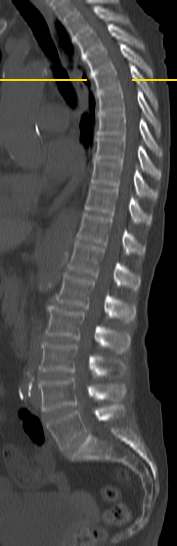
The yellow line on this side view shows where the following axial slice lies.
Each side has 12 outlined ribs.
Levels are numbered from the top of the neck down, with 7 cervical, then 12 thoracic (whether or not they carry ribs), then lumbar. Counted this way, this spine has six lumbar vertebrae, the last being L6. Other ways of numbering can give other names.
The line runs through the body of T6.
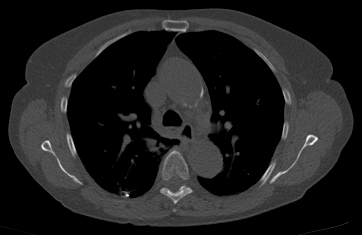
CT, axial slice, bone window.
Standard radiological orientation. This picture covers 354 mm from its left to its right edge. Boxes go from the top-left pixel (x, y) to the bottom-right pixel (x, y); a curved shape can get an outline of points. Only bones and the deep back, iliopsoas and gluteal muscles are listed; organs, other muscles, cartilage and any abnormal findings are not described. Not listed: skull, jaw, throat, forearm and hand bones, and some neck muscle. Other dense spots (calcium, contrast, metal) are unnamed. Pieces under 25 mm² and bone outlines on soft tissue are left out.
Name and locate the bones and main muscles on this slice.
Structures:
- T6 vertebra: (162, 150) to (188, 179) and (160, 186) to (191, 202)
- Left 3rd rib: (256, 50) to (275, 71)
- Left 4th rib: (283, 89) to (290, 105)
- Left 5th rib: (282, 123) to (287, 140)
- Left 6th rib: (259, 163) to (275, 188)
- Right 3rd rib: (95, 33) to (127, 55)
- Right 4th rib: (65, 75) to (76, 86)
- Right 5th rib: (62, 98) to (67, 112)
- Right 6th rib: (66, 133) to (76, 157)
- Sternum: (162, 19) to (188, 31)
- Left scapula: (271, 134) to (317, 181)
- Right scapula: (41, 140) to (80, 183)
- Left deep back muscles: (180, 196) to (208, 211)
- Right deep back muscles: (145, 196) to (170, 211)